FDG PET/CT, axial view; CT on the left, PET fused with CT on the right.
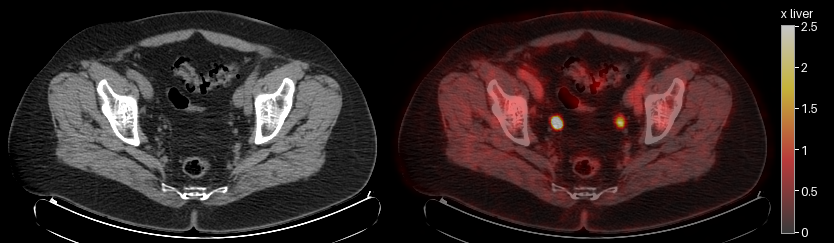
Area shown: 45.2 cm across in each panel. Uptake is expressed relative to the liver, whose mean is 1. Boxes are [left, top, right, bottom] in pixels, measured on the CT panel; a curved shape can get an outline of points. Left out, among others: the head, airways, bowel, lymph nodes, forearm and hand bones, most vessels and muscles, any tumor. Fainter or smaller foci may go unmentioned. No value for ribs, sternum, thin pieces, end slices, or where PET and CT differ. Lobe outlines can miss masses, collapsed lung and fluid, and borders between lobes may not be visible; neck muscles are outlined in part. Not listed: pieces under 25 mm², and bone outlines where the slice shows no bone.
Pelvis.
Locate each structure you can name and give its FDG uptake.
The left external iliac artery is at [244, 73, 256, 112]. Right external iliac or femoral artery: [127, 70, 141, 80]. The left external iliac vein is at [233, 87, 246, 107]. Right external iliac vein: [138, 78, 151, 98]. The left gluteus maximus is at [229, 143, 322, 198], mean uptake 0.3 times the liver's. The right gluteus maximus is at outline 60,134 116,155 146,171 157,184 162,197 151,198 112,178 68,163 59,154, mean uptake 0.4 times the liver's. The left gluteus medius is at [274, 86, 338, 152], mean uptake 0.3 times the liver's. Right gluteus medius, [49, 85, 97, 143], mean uptake 0.4 times the liver's. Left gluteus minimus outline 304,82 313,87 307,107 299,120 278,138 279,131 295,106 299,87: mean uptake 0.3 times the liver's. The right gluteus minimus is at outline 81,82 90,86 95,105 113,134 101,128 83,109 78,93, mean uptake 0.5 times the liver's. Left iliopsoas, [252, 62, 300, 94], mean uptake 0.3 times the liver's. The right iliopsoas is at [90, 65, 136, 97], mean uptake 0.4 times the liver's. The left ilium is at [255, 78, 294, 143], mean uptake 0.6 times the liver's. Right ilium, [97, 80, 138, 145], mean uptake 0.6 times the liver's. The sacrum is at [162, 184, 226, 199].
There is increased uptake outside the named organs at [228, 121, 232, 124] (peak uptake 2.3 times the liver's mean). Uptake is also increased at [161, 117, 172, 128] (peak above 2.5 times the liver's mean, the top of the scale).